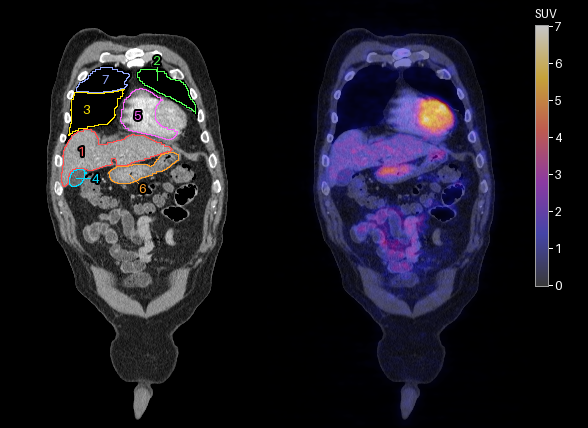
FDG PET/CT, coronal reformat; left: CT; right: fused PET/CT.
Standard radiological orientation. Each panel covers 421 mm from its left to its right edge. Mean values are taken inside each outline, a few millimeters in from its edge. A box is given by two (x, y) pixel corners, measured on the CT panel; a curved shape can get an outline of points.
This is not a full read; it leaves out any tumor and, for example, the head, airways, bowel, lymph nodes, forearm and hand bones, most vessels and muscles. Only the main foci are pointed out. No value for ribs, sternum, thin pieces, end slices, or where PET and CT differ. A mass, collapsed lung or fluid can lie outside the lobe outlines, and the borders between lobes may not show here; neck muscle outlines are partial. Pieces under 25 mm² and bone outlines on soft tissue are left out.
The plane lies in the front part of the trunk.
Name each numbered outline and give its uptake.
1: liver, SUVmean 1.9
2: left upper lobe, SUVmean 0.3
3: right middle lobe, SUVmean 0.4
4: gallbladder, SUVmean 1.6
5: right ventricle, SUVmean 1.9
6: stomach, SUVmean 2.2
7: right upper lobe, SUVmean 0.4
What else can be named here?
Myocardium: (156, 101)-(185, 130); SUVmean 5.4
Left ventricle: (169, 112)-(175, 117)
Sternum: (124, 47)-(143, 66)
Right ribs: (99, 54)-(104, 60) and (78, 71)-(87, 80) and (67, 90)-(72, 98) and (65, 112)-(70, 122) and (60, 134)-(65, 141) and (55, 155)-(61, 165) and (55, 182)-(61, 193)
Left ribs: (169, 69)-(184, 78) and (190, 88)-(195, 98) and (198, 110)-(202, 121) and (200, 131)-(207, 141) and (209, 155)-(215, 166) and (214, 180)-(221, 190)